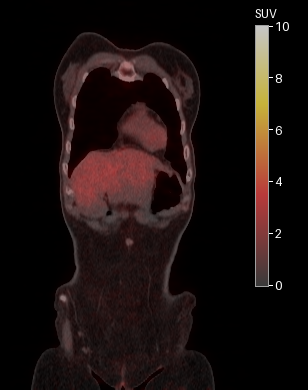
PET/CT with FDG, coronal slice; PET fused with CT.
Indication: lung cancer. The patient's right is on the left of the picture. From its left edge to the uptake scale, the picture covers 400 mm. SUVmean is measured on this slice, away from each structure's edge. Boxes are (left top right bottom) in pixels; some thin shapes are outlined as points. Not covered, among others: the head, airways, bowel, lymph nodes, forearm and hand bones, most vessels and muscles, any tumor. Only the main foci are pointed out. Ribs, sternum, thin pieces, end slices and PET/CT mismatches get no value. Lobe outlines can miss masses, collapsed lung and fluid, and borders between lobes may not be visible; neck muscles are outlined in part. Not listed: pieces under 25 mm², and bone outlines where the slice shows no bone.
The plane lies in the front part of the trunk.
[{"structure": "liver", "location": "(72 150 162 216)", "uptake": "SUVmean about 1.8"}, {"structure": "left lower lobe", "location": "(171 159 184 179)"}, {"structure": "right lower lobe", "location": "(68 152 86 175)"}, {"structure": "right middle lobe", "location": "(72 103 129 151)", "uptake": "SUVmean about 0.3"}, {"structure": "left upper lobe", "location": "outline 148,75 156,77 173,99 177,119 179,120 177,134 179,135 182,150 182,158 173,162 164,156 166,155 168,135 166,124 161,116 157,111 150,108 145,100 138,100 137,98 134,100 136,97 131,84 142,82", "uptake": "SUVmean about 0.3"}, {"structure": "right upper lobe", "location": "(77 69 133 104)", "uptake": "SUVmean about 0.3"}, {"structure": "myocardium", "location": "(154 126 167 147)"}, {"structure": "right ventricle", "location": "(123 107 156 151)", "uptake": "SUVmean about 1.3"}, {"structure": "right ilium", "location": "(61 296 64 299)"}, {"structure": "sternum", "location": "(118 62 135 81)"}, {"structure": "right ribs", "location": "(83 73 88 81) and (72 97 75 106) and (70 120 74 128) and (66 142 71 151) and (63 165 67 173) and (66 187 71 192)"}, {"structure": "left ribs", "location": "(162 79 167 87) and (175 99 177 110) and (180 122 184 134) and (183 146 187 158) and (185 171 190 179)"}]